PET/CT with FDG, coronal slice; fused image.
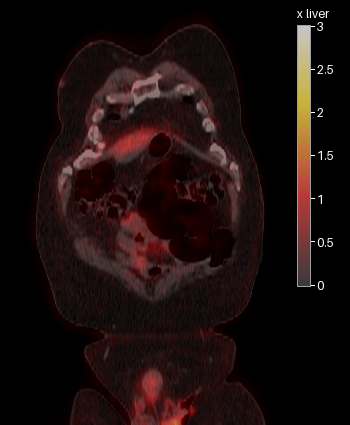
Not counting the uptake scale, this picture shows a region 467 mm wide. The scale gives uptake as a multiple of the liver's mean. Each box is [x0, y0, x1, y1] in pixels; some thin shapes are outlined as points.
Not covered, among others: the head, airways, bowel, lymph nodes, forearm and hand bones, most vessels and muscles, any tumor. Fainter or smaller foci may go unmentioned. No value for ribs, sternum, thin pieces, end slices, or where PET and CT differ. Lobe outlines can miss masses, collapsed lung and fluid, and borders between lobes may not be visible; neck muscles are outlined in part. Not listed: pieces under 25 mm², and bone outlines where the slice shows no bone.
The plane lies in the front part of the trunk.
Liver at [113, 134, 155, 161]. The middle lobe of the right lung is at [114, 116, 117, 118]. Stomach with its contents [147, 134, 171, 155]: about 0.2 x liver. Sternum at [131, 75, 158, 105]. Left rib at [199, 103, 207, 111].